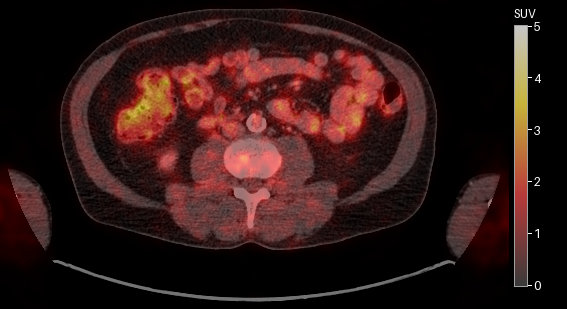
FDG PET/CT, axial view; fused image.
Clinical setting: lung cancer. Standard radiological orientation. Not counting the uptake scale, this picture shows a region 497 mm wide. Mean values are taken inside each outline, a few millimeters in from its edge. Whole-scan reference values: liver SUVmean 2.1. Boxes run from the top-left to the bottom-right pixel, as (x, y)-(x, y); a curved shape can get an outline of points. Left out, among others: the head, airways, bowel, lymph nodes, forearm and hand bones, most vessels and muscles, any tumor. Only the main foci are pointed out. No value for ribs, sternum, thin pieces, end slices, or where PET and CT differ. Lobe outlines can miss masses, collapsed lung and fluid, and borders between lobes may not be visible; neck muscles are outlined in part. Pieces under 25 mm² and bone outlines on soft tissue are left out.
The slice passes through the abdomen.
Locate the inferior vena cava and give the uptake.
At (222, 121)-(244, 137); SUVmean 1.7, below the liver.
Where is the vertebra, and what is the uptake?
At (223, 141)-(279, 177) and outline (234, 189) (246, 190) (251, 195) (264, 189) (269, 194) (269, 197) (263, 197) (256, 203) (252, 226) (248, 226) (247, 203) (234, 194); SUVmean 1.2.
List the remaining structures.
Left psoas: (280, 137)-(312, 183); SUVmean 0.7
Left deep back muscles: (259, 194)-(327, 237); SUVmean 0.8
Right deep back muscles: (176, 198)-(246, 237); SUVmean 0.6
Right kidney: (159, 150)-(176, 168)
Right psoas: (191, 137)-(224, 185); SUVmean 1.0
Aorta: (247, 113)-(266, 131); SUVmean 1.5, below the liver